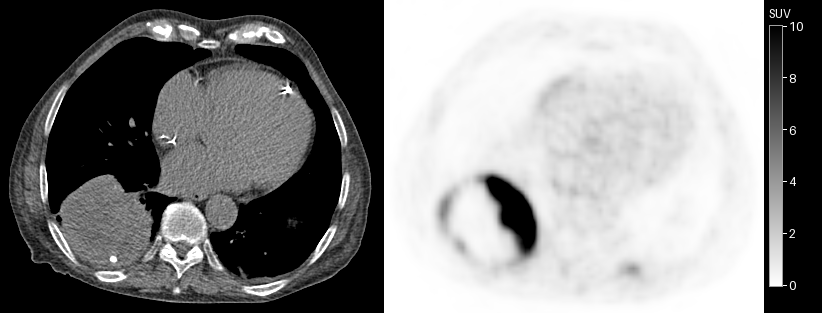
[18F]FDG PET/CT, transverse slice; CT on the left, PET in inverted gray scale on the right.
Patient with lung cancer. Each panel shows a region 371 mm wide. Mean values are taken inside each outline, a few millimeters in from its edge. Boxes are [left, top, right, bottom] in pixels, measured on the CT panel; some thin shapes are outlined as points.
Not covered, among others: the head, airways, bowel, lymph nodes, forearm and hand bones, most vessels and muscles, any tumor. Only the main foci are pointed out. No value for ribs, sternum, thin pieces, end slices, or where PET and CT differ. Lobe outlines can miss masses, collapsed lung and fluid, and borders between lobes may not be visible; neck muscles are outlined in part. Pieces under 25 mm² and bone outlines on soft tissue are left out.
The slice passes through the chest.
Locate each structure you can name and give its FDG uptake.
[{"structure": "left lower lobe", "location": "[210, 192, 336, 277]", "uptake": "SUVmean 0.3"}, {"structure": "right lower lobe", "location": "outline 155,158 157,158 157,160 159,162 159,174 157,175 157,182 155,183 155,185 151,187 149,187 148,186 148,181 145,177 145,174 144,172 141,169 136,169 132,173 130,172 127,172 126,170 132,170 133,169 137,169 138,167 143,166 144,164 148,163 149,161 154,160 and [147, 191, 171, 221]"}, {"structure": "right middle lobe", "location": "[46, 38, 209, 203]", "uptake": "SUVmean 0.3"}, {"structure": "left upper lobe", "location": "outline 236,46 285,50 305,67 328,109 339,140 340,186 336,202 308,191 272,199 267,195 299,172 309,159 317,134 317,118 296,80 268,63 240,54", "uptake": "SUVmean 0.3"}, {"structure": "right upper lobe", "location": "[109, 41, 129, 52]"}, {"structure": "myocardium", "location": "outline 286,92 296,93 308,103 312,112 311,137 299,165 289,177 274,185 256,185 253,182 255,176 274,172 289,159 300,137 303,113 296,103 276,102 249,123 230,119 230,115 263,96", "uptake": "SUVmean 1.3"}, {"structure": "left atrium", "location": "[164, 146, 252, 189]", "uptake": "SUVmean 1.5"}, {"structure": "right atrium", "location": "[152, 72, 206, 145]", "uptake": "SUVmean 1.5"}, {"structure": "left ventricle", "location": "[220, 103, 302, 177]", "uptake": "SUVmean 1.4"}, {"structure": "right ventricle", "location": "[203, 66, 288, 114]", "uptake": "SUVmean 1.1"}, {"structure": "aorta", "location": "[206, 195, 237, 229]", "uptake": "SUVmean 1.2"}, {"structure": "left deep back muscles", "location": "[183, 267, 231, 292]", "uptake": "SUVmean 0.9"}, {"structure": "right deep back muscles", "location": "[133, 264, 172, 288]", "uptake": "SUVmean 0.8"}, {"structure": "sternum", "location": "[201, 40, 216, 47]"}, {"structure": "vertebrae (parts of two levels)", "location": "[166, 204, 183, 212] and [192, 207, 202, 217] and [163, 232, 194, 243] and [163, 244, 174, 254] and [187, 247, 202, 256] and outline 161,252 174,255 175,259 180,261 200,255 202,255 202,259 184,269 178,277 178,272 173,264 168,260 161,259"}, {"structure": "right ribs", "location": "[46, 90, 63, 134] and [41, 166, 48, 202] and [49, 223, 75, 263] and [145, 237, 160, 260] and [96, 271, 125, 281]"}, {"structure": "left ribs", "location": "[332, 110, 346, 146] and [338, 175, 348, 208] and [310, 227, 334, 263] and [204, 241, 221, 269] and [244, 281, 283, 294]"}]
An area of increased uptake lies in the chest, right of the midline, covering [92, 171, 156, 265]; peak above SUV 10, the top of the scale. Focal uptake in the chest, right of the midline, next to a right rib, at [54, 192, 68, 228]: peak SUV 4.8 in this picture. A focus of increased uptake lies in the chest, left of the midline, at [239, 264, 255, 275]; peak SUV 4.1 in this picture. A focus of increased uptake lies in the chest, right of the midline, next to a right rib, at [72, 241, 80, 252]; peak SUV 3.4 in this picture.